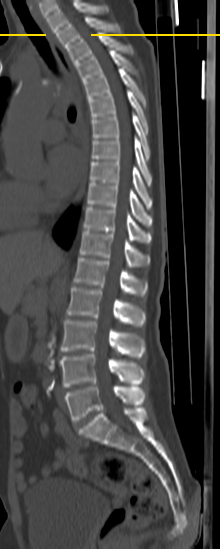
Sagittal CT along the spine; the yellow line, broken over the vertebra, marks the level of the next picture.
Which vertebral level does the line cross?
Level: T2.
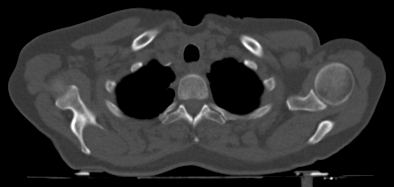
Axial CT, bone window.
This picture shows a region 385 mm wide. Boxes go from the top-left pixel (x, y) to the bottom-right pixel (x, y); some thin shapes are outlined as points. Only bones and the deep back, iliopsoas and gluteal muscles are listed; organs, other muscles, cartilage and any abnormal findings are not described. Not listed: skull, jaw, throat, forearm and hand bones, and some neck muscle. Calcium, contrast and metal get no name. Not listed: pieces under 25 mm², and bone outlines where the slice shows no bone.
T2 vertebra at (177, 75) to (207, 99). The part of T3 is at (162, 104) to (224, 125). Left 1st rib at (244, 60) to (256, 69). Left 2nd rib: (264, 78) to (273, 89). The left 3rd rib is at outline (210, 103) (233, 115) (249, 115) (260, 107) (270, 104) (270, 106) (266, 113) (258, 117) (251, 117) (250, 119) (237, 117) (227, 120) (218, 110) (212, 108). Right 1st rib at (131, 63) to (141, 71). The right 2nd rib is at (107, 81) to (115, 93). Right 3rd rib at (107, 101) to (123, 117) and (159, 101) to (177, 117). The left clavicle is at (240, 35) to (263, 58). The right clavicle is at (131, 29) to (158, 52). Left humerus: (313, 62) to (352, 105). Right humerus at (52, 79) to (67, 94). The left scapula is at (286, 89) to (328, 111) and (308, 120) to (335, 143). Right scapula: (55, 84) to (96, 153). Left deep back muscles at (199, 121) to (227, 143). Right deep back muscles: (159, 120) to (189, 143).